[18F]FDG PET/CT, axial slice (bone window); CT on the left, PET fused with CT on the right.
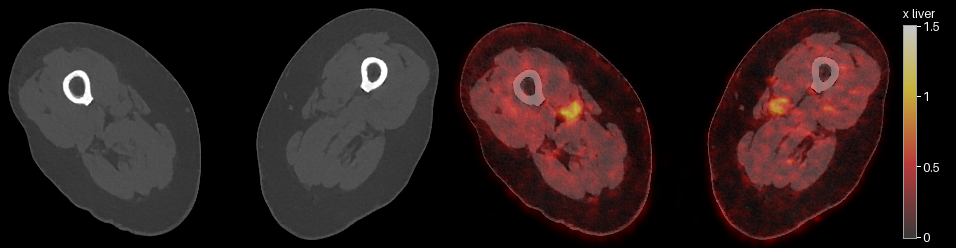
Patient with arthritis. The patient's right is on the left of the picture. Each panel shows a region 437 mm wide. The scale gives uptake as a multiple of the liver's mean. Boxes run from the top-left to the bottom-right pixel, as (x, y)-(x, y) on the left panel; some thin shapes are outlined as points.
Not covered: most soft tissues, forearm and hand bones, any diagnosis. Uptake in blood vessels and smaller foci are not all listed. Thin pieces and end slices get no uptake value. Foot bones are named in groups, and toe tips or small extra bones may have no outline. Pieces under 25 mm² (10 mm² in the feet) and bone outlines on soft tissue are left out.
The slice passes through the thighs.
Outlined structures:
- Left femur: (360, 54)-(389, 90); mean uptake 0.2 times the liver's
- Right femur: (61, 68)-(92, 104); mean uptake 0.2 times the liver's